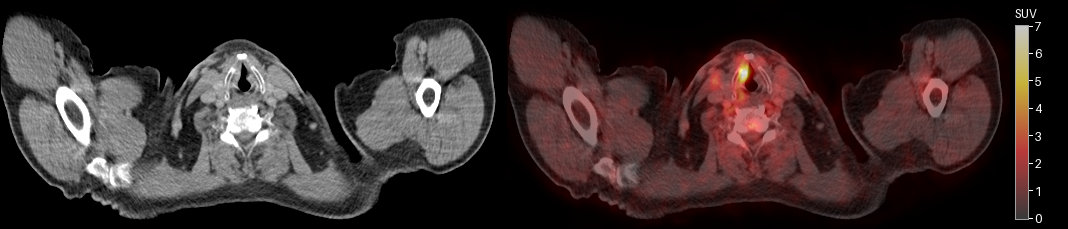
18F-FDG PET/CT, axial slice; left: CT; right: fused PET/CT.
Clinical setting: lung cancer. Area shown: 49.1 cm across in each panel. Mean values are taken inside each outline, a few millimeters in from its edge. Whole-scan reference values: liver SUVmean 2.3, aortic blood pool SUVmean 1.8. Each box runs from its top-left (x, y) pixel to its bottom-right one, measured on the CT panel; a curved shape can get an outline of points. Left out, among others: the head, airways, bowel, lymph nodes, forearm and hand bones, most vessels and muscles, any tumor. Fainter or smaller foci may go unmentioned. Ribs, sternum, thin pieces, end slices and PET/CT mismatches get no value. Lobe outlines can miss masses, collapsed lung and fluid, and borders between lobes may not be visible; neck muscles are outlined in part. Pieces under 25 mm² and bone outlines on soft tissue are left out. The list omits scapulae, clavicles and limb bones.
Lower neck.
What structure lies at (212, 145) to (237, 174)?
Right deep back muscles (part), SUVmean 1.2.
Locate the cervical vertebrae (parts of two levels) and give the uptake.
At (221, 105) to (262, 146) and (264, 113) to (273, 124) and (214, 125) to (222, 131) and (257, 130) to (276, 138); SUVmean 1.9.
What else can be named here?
Left deep back muscles (part): (255, 145) to (285, 175); SUVmean 1.2
A focus of increased uptake lies in the lower neck, near the midline, in front of the spine, at (230, 62) to (243, 83); peak above SUV 7, the top of the scale. A focus of increased uptake lies in the lower neck, right of the midline, in front of the spine, at (231, 92) to (236, 98); peak SUV 3.5 in this picture.